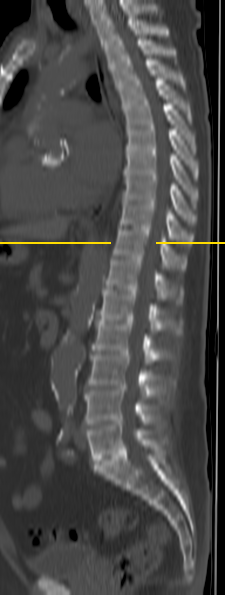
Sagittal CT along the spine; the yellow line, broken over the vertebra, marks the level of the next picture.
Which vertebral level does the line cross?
The line runs through the body of T11.
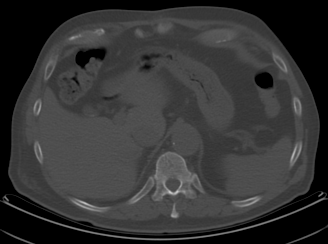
Axial CT, bone window.
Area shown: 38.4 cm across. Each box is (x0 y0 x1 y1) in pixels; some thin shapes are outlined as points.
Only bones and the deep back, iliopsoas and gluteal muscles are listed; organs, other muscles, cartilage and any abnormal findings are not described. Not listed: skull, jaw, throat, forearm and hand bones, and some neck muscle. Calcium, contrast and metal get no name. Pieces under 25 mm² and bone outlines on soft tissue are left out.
Part of T10: (171 204 177 217). T11 vertebra: (152 152 195 200). Left 7th rib at (273 55 287 72). Left 8th rib at (294 98 301 115). Left 9th rib: (289 143 301 167). Left 10th rib at (232 197 259 206). The left 11th rib is at (191 175 200 189). Right 7th rib at (44 61 54 79). Right 8th rib at (33 99 40 115). Right 9th rib at (34 142 42 164). Right 10th rib at (71 199 109 211). Right 11th rib at (129 177 154 202). Left deep back muscles at (178 197 225 216). Right deep back muscles: (122 199 169 217).